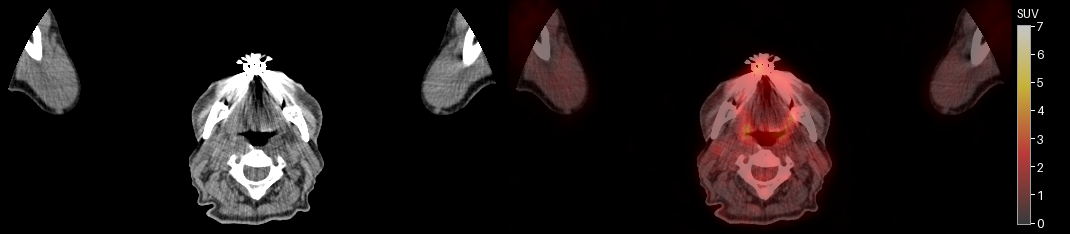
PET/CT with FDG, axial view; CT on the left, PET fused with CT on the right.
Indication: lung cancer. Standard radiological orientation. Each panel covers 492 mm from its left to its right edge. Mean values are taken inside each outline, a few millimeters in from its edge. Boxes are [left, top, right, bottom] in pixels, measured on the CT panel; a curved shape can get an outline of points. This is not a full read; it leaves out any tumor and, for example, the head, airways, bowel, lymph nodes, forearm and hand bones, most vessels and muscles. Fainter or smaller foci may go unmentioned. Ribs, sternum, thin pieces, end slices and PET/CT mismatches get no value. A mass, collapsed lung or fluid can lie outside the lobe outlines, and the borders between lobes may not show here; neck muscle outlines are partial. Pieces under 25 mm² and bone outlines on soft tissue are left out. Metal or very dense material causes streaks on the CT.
Level of the upper cervical spine.
[{"structure": "left humerus", "location": "[463, 31, 480, 64]", "uptake": "SUVmean about 0.5"}, {"structure": "right humerus", "location": "[25, 30, 41, 60]", "uptake": "SUVmean about 0.3"}, {"structure": "cervical vertebra", "location": "[229, 150, 285, 199]", "uptake": "SUVmean about 1.9"}]
There is a focus of increased uptake at the level of the upper neck, right of the midline, in front of the spine (peak SUV 3.5 in this picture), at [233, 121, 245, 141]. Focal uptake at the level of the upper neck, over 4 cm in front of the spine, near the midline, at [243, 60, 279, 86]: peak SUV 3.3 in this picture. A focus of increased uptake lies at the level of the upper neck, left of the midline, in front of the spine, at [257, 111, 287, 141]; peak SUV 3.2 in this picture.